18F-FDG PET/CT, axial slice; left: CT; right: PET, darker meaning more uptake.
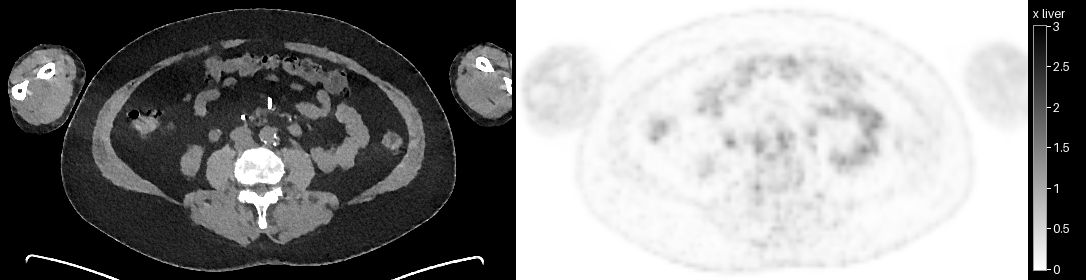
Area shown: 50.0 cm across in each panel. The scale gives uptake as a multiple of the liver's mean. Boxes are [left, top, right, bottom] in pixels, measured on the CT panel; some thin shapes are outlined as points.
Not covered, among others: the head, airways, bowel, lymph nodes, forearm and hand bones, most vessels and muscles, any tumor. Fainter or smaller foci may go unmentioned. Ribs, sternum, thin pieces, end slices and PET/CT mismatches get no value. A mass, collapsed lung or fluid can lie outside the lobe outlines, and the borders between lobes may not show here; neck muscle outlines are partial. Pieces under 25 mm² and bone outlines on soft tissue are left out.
Abdomen.
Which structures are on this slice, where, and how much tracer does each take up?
The right kidney is at [181, 146, 201, 175]. Aorta [259, 127, 277, 142]: about 0.8 x liver. IVC at [238, 136, 252, 147]. The left paraspinal muscles are at [269, 197, 327, 239], about 0.2 x liver. The right paraspinal muscles are at [194, 200, 257, 240], about 0.2 x liver. Left psoas muscle, [283, 149, 311, 187], about 0.1 x liver. Right psoas muscle, [206, 148, 234, 188], about 0.2 x liver. Vertebrae (parts of two levels) [235, 149, 283, 183] and [238, 191, 247, 200] and [246, 192, 277, 228]: about 0.5 x liver.